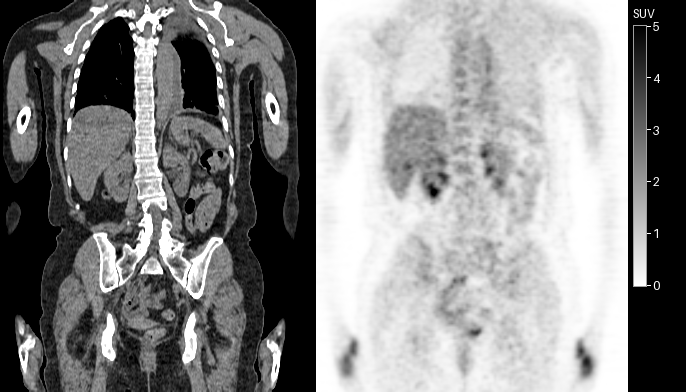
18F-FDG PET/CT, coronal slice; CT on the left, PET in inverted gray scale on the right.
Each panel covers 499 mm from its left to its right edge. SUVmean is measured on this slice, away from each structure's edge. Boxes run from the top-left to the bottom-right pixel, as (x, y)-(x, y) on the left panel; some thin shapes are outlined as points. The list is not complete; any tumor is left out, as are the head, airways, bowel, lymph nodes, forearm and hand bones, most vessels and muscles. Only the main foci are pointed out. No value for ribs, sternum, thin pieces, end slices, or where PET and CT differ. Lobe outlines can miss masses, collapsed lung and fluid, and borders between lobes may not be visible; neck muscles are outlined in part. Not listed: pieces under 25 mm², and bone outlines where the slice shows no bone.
The plane lies in the back part of the trunk.
The left adrenal gland is at (169, 133)-(170, 138). Left kidney, (163, 146)-(190, 196), SUVmean 2.5, similar to the liver. The right kidney is at (103, 152)-(132, 202), SUVmean 3.1, above the liver. Liver, (68, 107)-(130, 200), SUVmean 2.2. The left lower lobe is at (196, 103)-(216, 112) and (183, 98)-(192, 106). Right lower lobe (75, 47)-(133, 117): SUVmean 0.6, well below the liver. The left upper lobe is at (172, 41)-(215, 106) and (199, 32)-(203, 37), SUVmean 0.9, below the liver. Right upper lobe (82, 17)-(131, 72): SUVmean 0.6, well below the liver. Pancreas at (193, 152)-(196, 158). The spleen is at (169, 116)-(225, 149), SUVmean 1.4, below the liver. Aorta, (155, 45)-(172, 128), SUVmean 1.8, below the liver. Left deep back muscles (150, 0)-(166, 10): SUVmean 1.2. The right deep back muscles are at (126, 0)-(143, 18), SUVmean 1.3. The left gluteus maximus is at (206, 281)-(243, 391), SUVmean 0.7. The right gluteus maximus is at (54, 276)-(87, 391), SUVmean 0.6. Left gluteus medius (206, 246)-(231, 305): SUVmean 0.8. Right gluteus medius (75, 236)-(97, 297): SUVmean 0.9. The left psoas is at outline (164, 178) (178, 208) (181, 219) (180, 228) (175, 226) (171, 208) (169, 207) (168, 193) (163, 185), SUVmean 0.9. Left iliacus at (194, 248)-(201, 252). Right psoas, (127, 184)-(135, 215), SUVmean 0.7. Left ilium, outline (212, 236) (219, 236) (221, 241) (213, 249) (209, 257) (203, 279) (203, 290) (198, 297) (193, 297) (185, 288) (192, 263) (191, 259) (204, 250), SUVmean 1.4. The left hip bone is at (182, 313)-(195, 363), SUVmean 0.9. Right ilium, (94, 233)-(117, 292), SUVmean 1.5. Right hip bone (101, 313)-(114, 359): SUVmean 0.9. The sacrum is at (160, 248)-(189, 286) and (116, 244)-(144, 284) and (140, 259)-(162, 273), SUVmean 1.3. The left humerus is at (266, 92)-(278, 123), SUVmean 0.8. Right humerus, (16, 107)-(29, 134), SUVmean 0.8. Left scapula at outline (190, 0) (196, 8) (210, 9) (211, 11) (213, 10) (214, 2) (220, 4) (218, 18) (224, 24) (226, 37) (232, 39) (229, 46) (225, 44) (222, 24) (206, 10) (195, 10) (191, 7). Right scapula, outline (104, 6) (105, 6) (105, 8) (104, 9) (104, 10) (102, 10) (101, 11) (101, 12) (99, 12) (98, 13) (98, 14) (97, 14) (96, 15) (96, 16) (94, 16) (93, 17) (93, 20) (92, 21) (92, 23) (91, 23) (90, 24) (90, 27) (89, 27) (88, 28) (88, 29) (87, 29) (87, 28) (85, 25) (82, 25) (81, 26) (81, 29) (80, 29) (79, 30) (78, 33) (77, 33) (76, 34) (76, 37) (75, 38) (75, 40) (73, 43) (72, 50) (71, 51) (71, 52) (68, 54) (68, 55) (68, 54) (65, 52) (64, 49) (65, 48) (66, 45) (67, 45) (68, 44) (68, 43) (71, 43) (72, 42) (73, 39) (75, 37) (75, 34) (76, 33) (77, 30) (78, 30) (79, 29) (80, 26) (81, 26) (82, 25) (82, 23) (83, 23) (84, 22) (84, 21) (89, 21) (90, 20) (90, 19) (92, 19) (93, 18) (93, 13) (91, 10) (91, 8) (103, 8) (104, 7), SUVmean 1.0. Vertebrae (parts of 16 levels), (144, 6)-(149, 12) and (139, 8)-(164, 23) and (129, 9)-(134, 18) and (136, 23)-(143, 31) and (152, 23)-(156, 33) and (136, 38)-(154, 52) and (135, 53)-(152, 67) and (135, 66)-(152, 80) and (135, 81)-(153, 93) and (135, 94)-(153, 108) and (135, 109)-(154, 123) and (135, 124)-(154, 138) and (135, 141)-(156, 157) and (135, 158)-(161, 177) and (136, 178)-(163, 198) and (143, 197)-(166, 211) and (139, 214)-(152, 241) and (161, 218)-(171, 235) and (136, 229)-(149, 248) and (158, 231)-(182, 250), SUVmean 1.8. The right ribs are at (115, 9)-(127, 16) and (92, 21)-(103, 33) and (129, 24)-(134, 29) and (132, 34)-(137, 42) and (82, 41)-(89, 50) and (134, 47)-(136, 53) and (77, 54)-(83, 63) and (74, 68)-(79, 78) and (72, 83)-(76, 93) and (70, 98)-(73, 108) and (68, 118)-(70, 130) and (63, 146)-(67, 158) and (68, 176)-(69, 185) and (76, 204)-(78, 207). Left ribs: (162, 8)-(172, 16) and (197, 19)-(206, 31) and (157, 24)-(160, 31) and (207, 34)-(213, 44) and (155, 38)-(157, 44) and (212, 49)-(217, 57) and (216, 62)-(220, 72) and (216, 77)-(221, 87) and (218, 96)-(223, 108) and (222, 116)-(227, 130) and (229, 146)-(232, 157) and (230, 174)-(231, 185).
Increased uptake in or close to the right kidney lies at (112, 184)-(121, 196) and (123, 174)-(128, 179); brightest of these: peak above SUV 5, the top of the scale.
A focus of increased uptake lies in or next to an elbow, forearm or hand, at (268, 358)-(272, 365); peak SUV 4.5 in this picture.